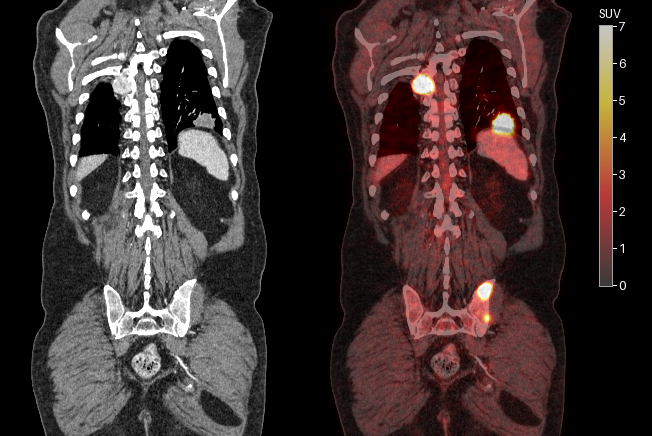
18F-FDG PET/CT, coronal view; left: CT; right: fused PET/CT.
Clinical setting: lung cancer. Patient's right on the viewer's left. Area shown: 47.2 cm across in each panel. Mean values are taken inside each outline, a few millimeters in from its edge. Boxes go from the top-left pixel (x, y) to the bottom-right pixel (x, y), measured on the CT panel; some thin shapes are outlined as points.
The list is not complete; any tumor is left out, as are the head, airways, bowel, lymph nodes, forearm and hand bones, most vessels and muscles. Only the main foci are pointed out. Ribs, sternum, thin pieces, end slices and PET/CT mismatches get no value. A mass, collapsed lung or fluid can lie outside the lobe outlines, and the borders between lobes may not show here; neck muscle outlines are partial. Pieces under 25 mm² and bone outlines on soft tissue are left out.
The plane lies in the back part of the trunk.
Anatomy and uptake:
Liver: (75, 155) to (106, 181); SUVmean 2.0
Left lower lobe: (159, 39) to (221, 151); SUVmean 0.5
Right lower lobe: (79, 81) to (120, 155); SUVmean 0.8
Spleen: (177, 129) to (228, 180); SUVmean 2.0
Left deep back muscles: (152, 218) to (191, 304) and (142, 9) to (161, 47); SUVmean 0.8
Right deep back muscles: (101, 221) to (144, 308) and (115, 19) to (135, 55); SUVmean 0.8
Left gluteus maximus: (191, 300) to (252, 413) and (167, 390) to (237, 435); SUVmean 0.8
Right gluteus maximus: (51, 293) to (124, 434); SUVmean 0.8
Left gluteus medius: (192, 283) to (208, 318); SUVmean 0.8
Left ilium: (170, 279) to (195, 335); SUVmean 2.1 away from the foci
Left ischium: (184, 382) to (191, 391)
Right ilium: (103, 285) to (123, 332); SUVmean 1.8
Sacrum: outline (145, 292) (148, 295) (147, 303) (151, 308) (154, 310) (166, 308) (167, 312) (175, 318) (174, 329) (176, 334) (168, 331) (131, 332) (115, 338) (115, 333) (118, 331) (117, 323) (127, 311) (136, 312) (143, 306); SUVmean 1.7
Left scapula: outline (227, 0) (235, 0) (219, 20) (226, 59) (227, 82) (226, 86) (224, 86) (225, 66) (217, 23) (212, 17) (205, 14) (197, 15) (195, 12) (202, 8) (205, 14) (211, 14) (213, 8) (216, 13) (219, 13)
Right scapula: outline (56, 29) (61, 31) (63, 37) (71, 43) (75, 41) (84, 42) (94, 36) (87, 44) (78, 43) (72, 49) (73, 67) (70, 71) (72, 83) (70, 89) (68, 73) (72, 63) (71, 55) (67, 46) (57, 37)
Vertebrae (parts of 16 levels): (135, 19) to (138, 25) and (137, 31) to (141, 37) and (156, 35) to (160, 40) and (136, 43) to (144, 50) and (129, 51) to (158, 66) and (118, 53) to (125, 59) and (144, 63) to (150, 73) and (121, 65) to (136, 77) and (129, 77) to (135, 95) and (145, 82) to (151, 96) and (131, 99) to (139, 113) and (143, 99) to (153, 112) and (145, 114) to (153, 128) and (131, 116) to (140, 127) and (133, 131) to (139, 141) and (147, 131) to (154, 142) and (131, 146) to (138, 158) and (149, 146) to (156, 157) and (150, 163) to (156, 175) and (133, 165) to (139, 175) and outline (136, 183) (138, 183) (143, 196) (141, 201) (143, 205) (142, 213) (140, 211) (139, 201) (137, 200) (138, 198) (136, 196) (126, 195) (126, 193) (134, 189) and (151, 183) to (163, 199) and (134, 201) to (142, 218) and (155, 202) to (163, 216) and (169, 210) to (174, 217) and (122, 212) to (124, 217) and (139, 215) to (158, 235) and (134, 225) to (138, 235) and (158, 227) to (160, 237) and (145, 236) to (149, 252) and (144, 257) to (149, 272) and (144, 275) to (149, 287); SUVmean 1.6
Right ribs: (91, 54) to (116, 65) and (106, 66) to (121, 75) and (82, 71) to (99, 83) and (79, 94) to (86, 103) and (124, 94) to (130, 105) and (125, 110) to (131, 120) and (75, 113) to (81, 123) and (124, 128) to (131, 138) and (72, 133) to (78, 143) and (122, 148) to (129, 157) and (70, 155) to (75, 165) and (123, 171) to (130, 180) and (70, 186) to (75, 195) and (82, 211) to (87, 219)
Left ribs: (164, 31) to (204, 40) and (159, 48) to (165, 55) and (203, 49) to (212, 57) and (153, 64) to (160, 72) and (208, 67) to (216, 76) and (151, 78) to (157, 89) and (213, 86) to (219, 97) and (151, 92) to (156, 104) and (218, 107) to (226, 117) and (153, 108) to (158, 118) and (155, 127) to (160, 136) and (224, 129) to (229, 139) and (157, 147) to (163, 155) and (231, 154) to (236, 165) and (159, 170) to (165, 176) and (232, 191) to (237, 199)
There is a focus of increased uptake in the chest, left of the midline, next to the left lower lobe and the spleen (peak above SUV 7, the top of the scale), at (192, 112) to (215, 134). There is a focus of increased uptake in the chest, right of the midline, next to the spine and the right lower lobe (peak above SUV 7, the top of the scale), at (112, 74) to (134, 93). There is a focus of increased uptake in the left ilium (peak above SUV 7, the top of the scale), at (178, 282) to (193, 299). A focus of increased uptake lies at the edge of the left ilium, at (184, 315) to (190, 321); peak SUV 5.9 in this picture.